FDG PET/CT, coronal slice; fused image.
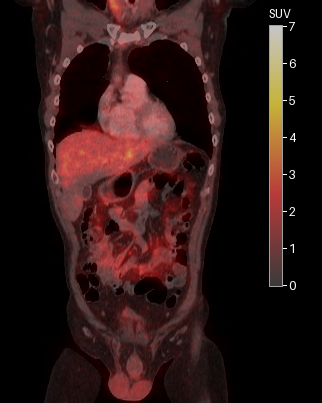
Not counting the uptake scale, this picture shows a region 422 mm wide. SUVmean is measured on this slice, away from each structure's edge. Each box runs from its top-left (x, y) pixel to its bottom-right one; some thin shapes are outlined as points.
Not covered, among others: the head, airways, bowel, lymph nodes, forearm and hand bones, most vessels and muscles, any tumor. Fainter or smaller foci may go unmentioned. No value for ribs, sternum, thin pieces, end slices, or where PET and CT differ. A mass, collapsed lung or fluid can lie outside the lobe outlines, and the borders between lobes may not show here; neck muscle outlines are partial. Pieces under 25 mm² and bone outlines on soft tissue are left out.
The plane lies in the front part of the trunk.
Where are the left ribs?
At (180, 43) to (185, 50) and (195, 58) to (199, 65) and (202, 75) to (206, 81) and (205, 94) to (209, 102) and (208, 112) to (213, 123) and (212, 137) to (215, 145) and (208, 165) to (212, 175).
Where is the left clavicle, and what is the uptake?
At (141, 22) to (155, 36); SUVmean 0.6.
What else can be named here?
Left ventricle: (146, 107) to (171, 138); SUVmean 1.3
Right upper lobe: (65, 45) to (107, 87); SUVmean 0.3
Right lower lobe: (54, 90) to (96, 143); SUVmean 0.2
Portal and splenic vein: (101, 159) to (107, 164)
Gallbladder: (83, 184) to (91, 200); SUVmean 0.8
Right atrium: (96, 88) to (113, 130); SUVmean 1.1
Pulmonary artery: (125, 75) to (145, 89); SUVmean 1.6
Right ribs: (77, 47) to (82, 51) and (63, 58) to (69, 66) and (55, 75) to (59, 83) and (55, 96) to (58, 104) and (50, 118) to (54, 126) and (48, 141) to (53, 151) and (51, 171) to (58, 183)
Right middle lobe: (60, 73) to (105, 100); SUVmean 0.3
Right ventricle: (109, 84) to (149, 140); SUVmean 1.6
Left lower lobe: (181, 107) to (211, 156); SUVmean 0.2
Stomach: (147, 144) to (185, 171) and (100, 169) to (136, 200); SUVmean 0.8
Left upper lobe: (128, 41) to (205, 134); SUVmean 0.3
Sternum: (115, 32) to (140, 44)
Right clavicle: (107, 24) to (118, 38); SUVmean 0.7
Liver: (56, 131) to (156, 220); SUVmean 2.0
Myocardium: (134, 99) to (176, 143); SUVmean 1.1
Focal uptake in the lower neck, right of the midline, at (109, 0) to (117, 10): peak SUV 3.5 in this picture.